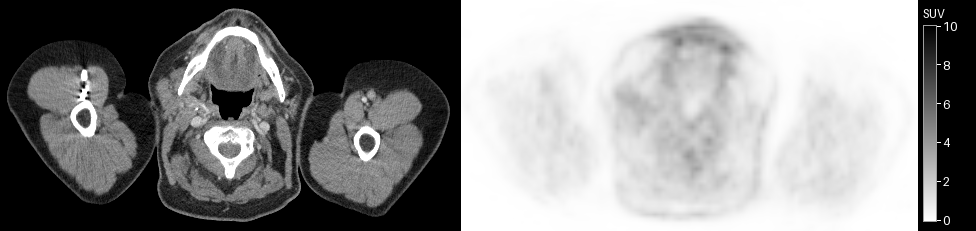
FDG PET/CT, axial slice; CT on the left, PET in inverted gray scale on the right.
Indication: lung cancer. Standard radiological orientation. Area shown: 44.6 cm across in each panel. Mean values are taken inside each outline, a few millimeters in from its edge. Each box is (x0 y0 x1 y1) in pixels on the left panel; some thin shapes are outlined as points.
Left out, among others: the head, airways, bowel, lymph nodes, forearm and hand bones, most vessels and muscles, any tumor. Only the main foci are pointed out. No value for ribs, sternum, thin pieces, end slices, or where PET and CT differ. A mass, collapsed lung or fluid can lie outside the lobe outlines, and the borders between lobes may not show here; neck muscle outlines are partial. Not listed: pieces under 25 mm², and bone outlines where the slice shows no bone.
Level of the upper cervical spine.
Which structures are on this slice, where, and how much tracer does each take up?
Left humerus, (354 126 379 160), mean SUV 1.2. The right humerus is at (71 94 96 136), mean SUV 1.2. The cervical vertebra is at (205 128 253 177), mean SUV 2.5.
Focal uptake at the level of the upper neck, over 4 cm in front of the spine, near the midline, at (212 36 222 45): SUV up to 5.2 here. A focus of increased uptake lies at the level of the upper neck, over 4 cm in front of the spine, near the midline, at (227 34 252 42); SUV up to 4.6 here. There is a focus of increased uptake at the level of the upper neck, over 4 cm in front of the spine, near the midline (SUV up to 4.4 here), at (226 27 236 29).